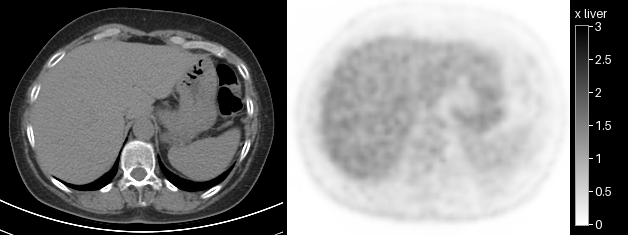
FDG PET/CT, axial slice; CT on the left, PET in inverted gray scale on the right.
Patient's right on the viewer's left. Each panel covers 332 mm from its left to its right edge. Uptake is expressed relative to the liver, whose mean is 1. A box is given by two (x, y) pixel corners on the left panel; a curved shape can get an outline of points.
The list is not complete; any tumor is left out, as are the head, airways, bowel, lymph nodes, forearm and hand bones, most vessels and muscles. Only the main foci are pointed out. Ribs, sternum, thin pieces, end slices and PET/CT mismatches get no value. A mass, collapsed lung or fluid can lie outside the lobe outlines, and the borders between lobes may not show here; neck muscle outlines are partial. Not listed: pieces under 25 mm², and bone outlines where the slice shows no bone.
Level of the lung bases and upper abdomen.
| Structure | Location | Uptake |
|---|---|---|
| liver | (34, 41)-(201, 184) | here 1.0 times the whole liver's mean |
| left lower lobe | outline (159, 162) (169, 172) (191, 182) (211, 181) (230, 169) (216, 184) (199, 190) (185, 190) (168, 180) | - |
| right lower lobe | outline (117, 159) (116, 171) (111, 180) (98, 189) (82, 190) (68, 185) (83, 186) (94, 182) (111, 170) | - |
| spleen | (168, 128)-(240, 180) | mean uptake 0.7 times the liver's |
| stomach | (159, 58)-(217, 143) | mean uptake 1.0 times the liver's |
| aorta | (132, 118)-(153, 139) | mean uptake 0.8 times the liver's |
| inferior vena cava | (125, 110)-(128, 116) | - |
| left deep back muscles | (145, 190)-(192, 210) | mean uptake 0.3 times the liver's |
| right deep back muscles | (83, 190)-(135, 209) | mean uptake 0.4 times the liver's |
| vertebra | (119, 141)-(161, 189) | mean uptake 0.8 times the liver's |
| right ribs | (48, 52)-(64, 66) and (31, 85)-(39, 100) and (27, 126)-(33, 145) and (51, 177)-(69, 191) and (101, 184)-(111, 191) | - |
| left ribs | (238, 65)-(248, 78) and (247, 100)-(252, 114) and (240, 142)-(249, 159) and (166, 182)-(177, 190) and (201, 186)-(220, 198) | - |